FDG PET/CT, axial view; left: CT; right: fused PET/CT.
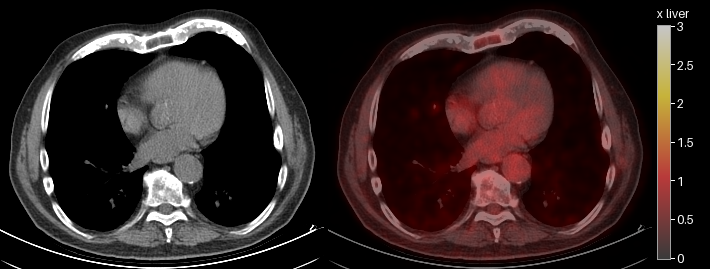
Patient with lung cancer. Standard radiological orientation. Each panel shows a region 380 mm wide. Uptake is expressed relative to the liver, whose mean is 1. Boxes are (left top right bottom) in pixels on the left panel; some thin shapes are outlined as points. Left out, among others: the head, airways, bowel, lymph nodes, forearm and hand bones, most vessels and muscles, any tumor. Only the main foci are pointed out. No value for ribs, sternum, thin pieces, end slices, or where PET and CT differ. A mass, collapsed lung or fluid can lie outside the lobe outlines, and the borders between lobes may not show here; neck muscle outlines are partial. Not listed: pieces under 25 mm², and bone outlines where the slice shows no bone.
Thoracic level.
Anatomy and uptake:
- Left lower lobe: (195 129 280 225); mean uptake 0.3 times the liver's
- Right lower lobe: (48 141 146 230); mean uptake 0.3 times the liver's
- Right middle lobe: (45 51 151 151); mean uptake 0.2 times the liver's
- Left upper lobe: outline 203,33 225,36 252,59 261,77 270,129 245,129 230,143 213,146 226,123 229,90 225,76 206,58 177,55 171,51 176,45; mean uptake 0.1 times the liver's
- Myocardium: outline 203,68 214,69 220,74 227,98 224,119 219,128 208,136 200,135 199,131 211,120 216,108 217,95 213,85 204,83 187,104 173,100; mean uptake 0.4 times the liver's
- Left atrium: (141 120 198 158); mean uptake 0.8 times the liver's
- Right atrium: (117 90 148 133); mean uptake 0.7 times the liver's
- Left ventricle: (170 83 216 131); mean uptake 0.7 times the liver's
- Right ventricle: (139 59 201 101); mean uptake 0.6 times the liver's
- Aorta: (174 154 203 183) and (150 104 167 123); mean uptake 0.8 times the liver's
- Left deep back muscles: (174 223 212 243); mean uptake 0.4 times the liver's
- Right deep back muscles: (126 223 163 243); mean uptake 0.4 times the liver's
- Sternum: (140 30 179 52)
- Vertebrae (parts of two levels): (147 171 183 206) and (147 212 186 224) and (166 228 170 240); mean uptake 0.6 times the liver's
- Right ribs: (42 92 50 131) and (40 150 47 170) and (44 179 52 194) and (53 205 90 237)
- Left ribs: (237 38 246 45) and (265 82 273 115) and (274 128 282 149) and (278 167 286 188) and outline 272,202 273,206 267,216 252,229 242,234 231,232 247,228